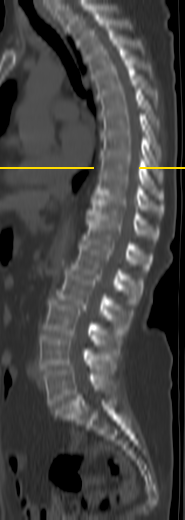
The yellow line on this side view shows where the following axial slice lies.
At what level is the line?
The line crosses the T9 vertebral body.
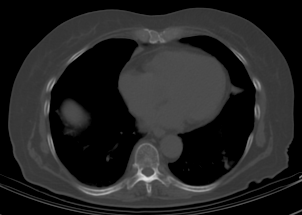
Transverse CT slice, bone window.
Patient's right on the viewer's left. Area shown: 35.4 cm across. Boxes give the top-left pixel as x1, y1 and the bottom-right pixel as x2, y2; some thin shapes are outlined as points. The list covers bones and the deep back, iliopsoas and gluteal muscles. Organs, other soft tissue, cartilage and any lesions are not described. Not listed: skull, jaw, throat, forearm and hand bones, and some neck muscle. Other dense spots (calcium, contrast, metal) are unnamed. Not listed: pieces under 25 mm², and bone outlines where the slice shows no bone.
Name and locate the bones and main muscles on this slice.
Anatomy:
Part of T8: x1=146 y1=183 x2=150 y2=193
T9 vertebra: x1=127 y1=143 x2=168 y2=188
Left 5th rib: x1=232 y1=49 x2=246 y2=64
Left 6th rib: x1=253 y1=78 x2=260 y2=91
Left 7th rib: x1=255 y1=105 x2=259 y2=119
Left 8th rib: x1=244 y1=134 x2=252 y2=156
Left 9th rib: outline 166,175 192,187 217,184 213,188 204,191 186,190 171,183
Right 5th rib: x1=67 y1=49 x2=85 y2=64
Right 6th rib: x1=46 y1=78 x2=54 y2=92
Right 7th rib: x1=44 y1=101 x2=48 y2=115
Right 8th rib: x1=48 y1=135 x2=56 y2=159
Right 9th rib: outline 126,179 125,184 119,189 100,195 86,193 77,187 104,190
Sternum: x1=146 y1=30 x2=168 y2=42
Left deep back muscles: x1=153 y1=182 x2=182 y2=197
Right deep back muscles: x1=120 y1=183 x2=144 y2=197